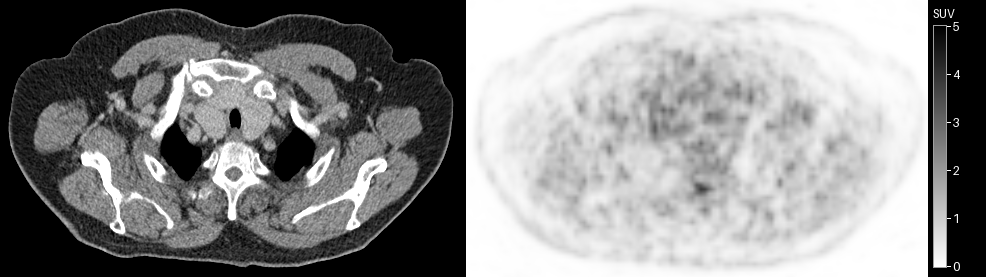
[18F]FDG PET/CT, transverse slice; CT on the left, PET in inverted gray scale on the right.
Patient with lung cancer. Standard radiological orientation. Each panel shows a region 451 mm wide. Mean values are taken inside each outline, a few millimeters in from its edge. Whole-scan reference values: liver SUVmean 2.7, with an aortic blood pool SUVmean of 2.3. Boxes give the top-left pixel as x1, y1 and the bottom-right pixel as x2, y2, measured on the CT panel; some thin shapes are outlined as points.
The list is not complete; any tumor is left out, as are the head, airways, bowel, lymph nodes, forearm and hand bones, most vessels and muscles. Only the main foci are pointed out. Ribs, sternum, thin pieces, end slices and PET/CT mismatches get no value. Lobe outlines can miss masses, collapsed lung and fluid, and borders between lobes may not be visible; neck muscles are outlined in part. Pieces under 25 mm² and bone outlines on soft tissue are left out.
The slice passes through the thoracic inlet.
The left upper lobe is at x1=275 y1=129 x2=311 y2=179, SUVmean about 0.8, well below the liver. Right upper lobe, x1=163 y1=125 x2=199 y2=178, SUVmean about 0.8, well below the liver. The left thyroid lobe is at x1=246 y1=97 x2=253 y2=112. Right thyroid lobe: x1=225 y1=97 x2=245 y2=113. Left deep back muscles x1=240 y1=188 x2=270 y2=218: SUVmean about 1.1. Right deep back muscles, x1=195 y1=188 x2=226 y2=222, SUVmean about 1.2. Left clavicle, x1=254 y1=79 x2=275 y2=98, SUVmean about 1.9. The right clavicle is at x1=192 y1=79 x2=212 y2=95, SUVmean about 1.6. Left scapula outline 376,158 383,159 386,167 371,177 356,211 359,222 356,227 347,228 353,209 348,200 327,204 295,220 308,208 332,200 349,189 360,167: SUVmean about 1.2. Right scapula outline 94,150 109,161 112,182 124,198 130,192 136,192 153,200 170,218 172,227 167,227 166,218 153,203 144,198 132,198 126,202 123,200 120,208 124,231 112,229 110,225 116,218 114,203 104,192 98,171 82,163 82,154: SUVmean about 1.3. Sternum: x1=191 y1=59 x2=263 y2=81. The vertebrae (parts of two levels) are at outline 229,145 232,151 246,154 251,171 265,183 249,184 239,192 233,219 227,216 227,192 212,179 221,152 and x1=200 y1=189 x2=210 y2=196, SUVmean about 2.1. Right ribs: outline 183,69 182,91 173,121 166,126 162,136 152,138 155,126 166,116 167,102 175,90 174,79 and x1=204 y1=154 x2=216 y2=167 and x1=144 y1=155 x2=165 y2=181. Left ribs at x1=291 y1=102 x2=319 y2=136 and outline 331,149 333,151 327,167 320,178 309,185 307,172 and x1=252 y1=155 x2=268 y2=174.